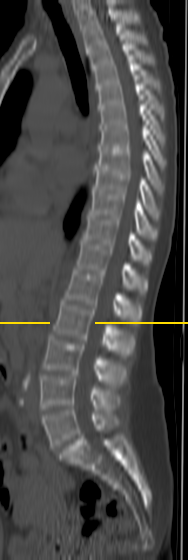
Sagittal CT along the spine; the yellow line, broken over the vertebra, marks the level of the next picture.
The slice is at L2.
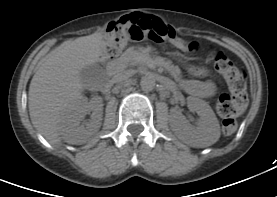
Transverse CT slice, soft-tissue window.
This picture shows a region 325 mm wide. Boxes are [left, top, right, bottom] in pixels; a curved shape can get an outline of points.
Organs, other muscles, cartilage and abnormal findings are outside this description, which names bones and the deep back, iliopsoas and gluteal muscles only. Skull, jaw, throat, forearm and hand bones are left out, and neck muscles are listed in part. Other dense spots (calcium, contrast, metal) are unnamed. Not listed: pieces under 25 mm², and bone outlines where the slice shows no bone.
[{"structure": "part of L1", "location": "[132, 156, 136, 163]"}, {"structure": "L2 vertebra", "location": "outline 131,94 147,98 152,109 154,129 169,139 160,136 151,146 149,138 140,134 145,129 144,126 134,122 125,127 129,134 122,138 119,146 110,136 100,137 117,128 120,106"}, {"structure": "left 11th rib", "location": "[237, 122, 244, 137]"}, {"structure": "left 12th rib", "location": "[202, 149, 209, 153]"}, {"structure": "right 10th rib", "location": "[22, 93, 26, 107]"}, {"structure": "right 11th rib", "location": "[38, 135, 49, 147]"}, {"structure": "right 12th rib", "location": "[67, 146, 73, 150]"}, {"structure": "left deep back muscles", "location": "[141, 141, 193, 173]"}, {"structure": "right deep back muscles", "location": "[76, 143, 129, 175]"}, {"structure": "left psoas", "location": "[155, 103, 166, 129]"}, {"structure": "right psoas", "location": "[104, 100, 115, 128]"}]